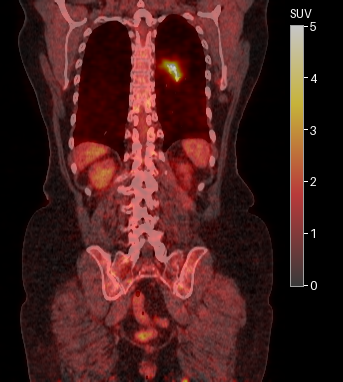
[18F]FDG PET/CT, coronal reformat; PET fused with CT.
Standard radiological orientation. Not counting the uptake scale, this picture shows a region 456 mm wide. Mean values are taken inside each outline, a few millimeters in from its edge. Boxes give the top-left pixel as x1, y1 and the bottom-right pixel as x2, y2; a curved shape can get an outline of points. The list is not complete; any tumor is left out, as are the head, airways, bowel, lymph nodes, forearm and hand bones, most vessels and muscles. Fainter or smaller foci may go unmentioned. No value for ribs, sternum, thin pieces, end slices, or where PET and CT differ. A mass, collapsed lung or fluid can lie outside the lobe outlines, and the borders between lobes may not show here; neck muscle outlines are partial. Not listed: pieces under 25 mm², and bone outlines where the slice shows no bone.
The plane lies in the back part of the trunk.
Outlined structures:
Left kidney: x1=179 y1=163 x2=186 y2=171 and x1=184 y1=174 x2=188 y2=181
Right kidney: x1=88 y1=159 x2=113 y2=186; SUVmean about 2.2
Liver: x1=74 y1=142 x2=106 y2=169; SUVmean about 2.1
Left lower lobe: x1=156 y1=51 x2=208 y2=149; SUVmean about 0.8
Right lower lobe: x1=74 y1=62 x2=130 y2=156; SUVmean about 0.7
Left upper lobe: x1=156 y1=17 x2=203 y2=68; SUVmean about 0.5
Right upper lobe: x1=82 y1=22 x2=129 y2=70; SUVmean about 0.5
Spleen: x1=182 y1=139 x2=208 y2=168; SUVmean about 1.9
Left deep back muscles: x1=156 y1=176 x2=186 y2=242 and x1=144 y1=0 x2=161 y2=14; SUVmean about 0.9
Right deep back muscles: x1=119 y1=0 x2=136 y2=16; SUVmean about 1.0
Left gluteus maximus: x1=178 y1=273 x2=242 y2=381; SUVmean about 0.8
Right gluteus maximus: x1=53 y1=285 x2=114 y2=381; SUVmean about 0.8
Left gluteus medius: x1=194 y1=255 x2=214 y2=293; SUVmean about 1.0
Right gluteus medius: x1=79 y1=253 x2=102 y2=308; SUVmean about 0.8
Left ilium: x1=175 y1=247 x2=206 y2=299; SUVmean about 1.7
Right ilium: outline 90,245 98,245 109,255 108,272 113,275 122,290 122,293 116,299 106,299 104,297 101,270 95,258 86,250; SUVmean about 1.6
Sacrum: x1=110 y1=251 x2=181 y2=293; SUVmean about 1.6
Left scapula: outline 217,4 219,4 219,14 217,15 217,27 219,30 219,40 220,41 220,44 221,45 221,53 222,54 222,59 223,60 223,63 225,66 225,87 224,89 220,89 220,81 221,80 221,77 222,76 222,64 221,63 221,60 220,59 220,54 219,53 219,43 218,42 218,30 217,29 217,26 215,25 215,22 213,20 211,20 210,18 203,18 202,16 200,16 200,15 198,14 198,13 199,13 200,11 201,13 206,13 207,11 211,11 212,9 213,9 214,7 217,5; SUVmean about 1.0
Right scapula: outline 54,0 63,0 67,14 73,21 78,22 84,19 83,23 71,29 67,36 66,85 64,78 65,39 69,26 57,2; SUVmean about 1.0
Vertebrae (parts of 17 levels): x1=138 y1=0 x2=142 y2=6 and x1=134 y1=9 x2=151 y2=18 and x1=126 y1=17 x2=139 y2=25 and x1=146 y1=19 x2=155 y2=25 and x1=135 y1=32 x2=139 y2=42 and x1=146 y1=32 x2=151 y2=46 and x1=133 y1=45 x2=151 y2=59 and x1=132 y1=60 x2=150 y2=72 and x1=132 y1=73 x2=151 y2=85 and x1=132 y1=86 x2=151 y2=100 and x1=132 y1=101 x2=139 y2=113 and x1=143 y1=101 x2=150 y2=111 and x1=146 y1=114 x2=150 y2=123 and x1=133 y1=116 x2=137 y2=124 and x1=132 y1=127 x2=139 y2=143 and x1=146 y1=127 x2=155 y2=143 and x1=130 y1=144 x2=141 y2=166 and x1=144 y1=144 x2=157 y2=169 and x1=129 y1=163 x2=156 y2=190 and outline 133,178 134,188 137,191 140,187 147,189 152,200 152,209 149,209 144,197 139,200 138,205 135,205 134,192 129,194 118,192 117,189 120,185 128,187 and x1=152 y1=180 x2=156 y2=190 and outline 131,198 134,200 135,210 138,206 145,208 147,214 152,217 153,227 148,226 143,216 140,216 137,224 135,224 131,211 121,211 121,206 128,206 and x1=154 y1=200 x2=157 y2=205 and x1=154 y1=215 x2=157 y2=222 and outline 129,217 132,217 135,228 144,223 151,230 159,232 158,241 154,241 147,231 142,231 137,238 138,241 135,242 131,227 121,231 119,227 127,227 and x1=128 y1=232 x2=132 y2=242 and x1=147 y1=238 x2=161 y2=250 and x1=132 y1=240 x2=144 y2=252; SUVmean about 1.7
Right ribs: x1=95 y1=17 x2=126 y2=23 and x1=84 y1=28 x2=91 y2=36 and x1=129 y1=30 x2=133 y2=36 and x1=79 y1=43 x2=84 y2=51 and x1=131 y1=43 x2=133 y2=50 and x1=131 y1=56 x2=132 y2=63 and x1=76 y1=60 x2=81 y2=68 and x1=74 y1=75 x2=80 y2=85 and x1=73 y1=92 x2=78 y2=104 and x1=129 y1=97 x2=131 y2=106 and x1=128 y1=110 x2=131 y2=121 and x1=71 y1=114 x2=75 y2=124 and x1=124 y1=129 x2=130 y2=138 and x1=69 y1=137 x2=73 y2=147 and x1=124 y1=154 x2=128 y2=160 and x1=72 y1=163 x2=75 y2=171 and x1=85 y1=187 x2=90 y2=194
Left ribs: x1=182 y1=13 x2=191 y2=20 and x1=157 y1=15 x2=163 y2=21 and x1=196 y1=26 x2=202 y2=33 and x1=152 y1=30 x2=155 y2=36 and x1=201 y1=41 x2=206 y2=50 and x1=152 y1=43 x2=153 y2=50 and x1=205 y1=56 x2=210 y2=65 and x1=204 y1=71 x2=209 y2=80 and x1=151 y1=86 x2=153 y2=89 and x1=205 y1=86 x2=209 y2=98 and x1=151 y1=99 x2=154 y2=106 and x1=206 y1=109 x2=210 y2=119 and x1=151 y1=112 x2=156 y2=121 and x1=209 y1=129 x2=214 y2=141 and x1=156 y1=129 x2=162 y2=138 and x1=158 y1=152 x2=164 y2=160 and x1=209 y1=155 x2=213 y2=166 and x1=198 y1=182 x2=202 y2=190
Focal uptake in the left lung field, in or next to the left lower lobe, at x1=163 y1=62 x2=180 y2=80: peak over SUV 5, where the scale ends.